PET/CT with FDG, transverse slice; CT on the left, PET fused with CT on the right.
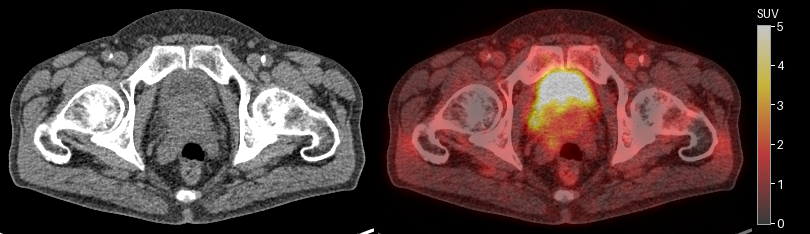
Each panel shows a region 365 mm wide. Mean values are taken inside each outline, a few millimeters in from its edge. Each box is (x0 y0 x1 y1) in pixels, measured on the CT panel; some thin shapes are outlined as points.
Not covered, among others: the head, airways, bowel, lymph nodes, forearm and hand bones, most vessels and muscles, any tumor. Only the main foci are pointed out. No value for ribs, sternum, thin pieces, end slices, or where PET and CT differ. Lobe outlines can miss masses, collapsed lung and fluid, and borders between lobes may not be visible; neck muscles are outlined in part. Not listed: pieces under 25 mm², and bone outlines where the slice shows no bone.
Pelvis.
Urinary bladder (162 71 215 106): peak over SUV 5, where the scale ends. Left femoral artery: (261 55 273 66). Right femoral artery at (103 50 113 60). Left femoral vein: (247 53 260 68). The right femoral vein is at (114 52 126 65). Left gluteus maximus, outline 344,153 350,156 350,171 333,182 287,189 229,208 215,209 210,203 215,193 244,178 280,169 317,169, SUVmean about 0.7. The right gluteus maximus is at outline 26,155 49,166 88,170 140,184 159,198 162,208 146,211 88,192 29,179 21,166, SUVmean about 0.7. Right gluteus medius at (26 118 32 129). Left iliopsoas, (272 63 313 100), SUVmean about 0.8. Right iliopsoas (72 58 102 77): SUVmean about 0.8. The left acetabulum, ischium and pubic bone are at outline 195,46 220,47 226,62 248,84 246,108 249,114 253,116 254,113 261,123 277,132 276,140 264,146 253,159 234,163 240,148 240,83 234,75 229,76 228,82 220,83 205,72 190,68 190,49, SUVmean about 1.3. Right hip bone outline 155,46 179,47 185,62 157,82 143,82 134,89 133,145 140,158 138,166 93,142 92,136 113,129 123,119 121,115 123,118 127,114 129,101 120,83 149,59: SUVmean about 1.4. Coccyx or lowest sacrum: (177 190 197 200). The left femur is at (253 87 339 160), SUVmean about 0.8. Right femur, (34 84 123 162), SUVmean about 0.7.
There is also increased uptake at (154 118 158 125) (peak SUV 4.4 in this picture).